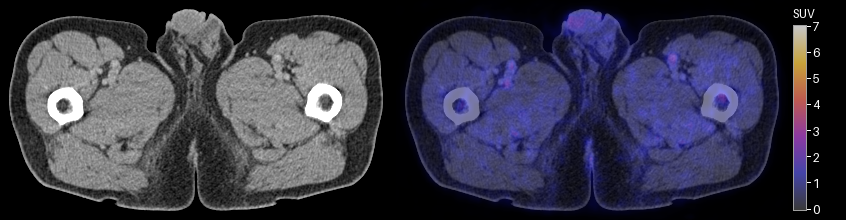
PET/CT with FDG, transverse slice; left: CT; right: fused PET/CT.
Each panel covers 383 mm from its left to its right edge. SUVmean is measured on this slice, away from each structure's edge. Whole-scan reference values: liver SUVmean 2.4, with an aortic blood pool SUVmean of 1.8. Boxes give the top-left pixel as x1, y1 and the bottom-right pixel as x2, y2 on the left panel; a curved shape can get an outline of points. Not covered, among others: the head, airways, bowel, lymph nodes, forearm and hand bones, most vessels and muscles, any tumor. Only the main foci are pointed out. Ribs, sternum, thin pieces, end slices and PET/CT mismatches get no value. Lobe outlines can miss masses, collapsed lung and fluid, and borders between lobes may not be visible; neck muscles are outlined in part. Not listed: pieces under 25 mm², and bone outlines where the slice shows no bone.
Level of the upper thighs, below the pelvic bones.
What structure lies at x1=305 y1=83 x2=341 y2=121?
Left femur, SUVmean 1.1.
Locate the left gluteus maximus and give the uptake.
At x1=254 y1=135 x2=341 y2=186; SUVmean 0.7.
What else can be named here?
Right femur: x1=47 y1=87 x2=82 y2=123; SUVmean 0.9
Right gluteus maximus: x1=51 y1=137 x2=142 y2=188; SUVmean 0.7